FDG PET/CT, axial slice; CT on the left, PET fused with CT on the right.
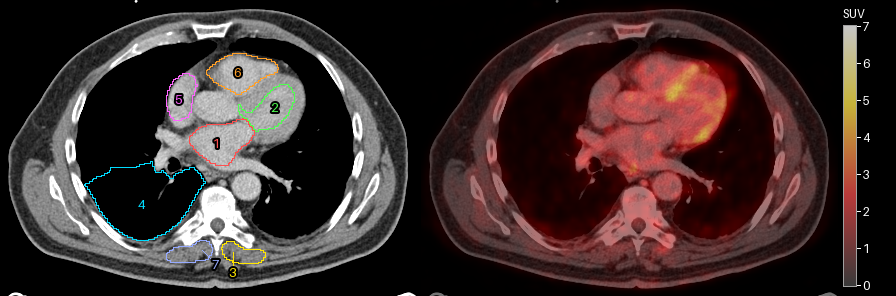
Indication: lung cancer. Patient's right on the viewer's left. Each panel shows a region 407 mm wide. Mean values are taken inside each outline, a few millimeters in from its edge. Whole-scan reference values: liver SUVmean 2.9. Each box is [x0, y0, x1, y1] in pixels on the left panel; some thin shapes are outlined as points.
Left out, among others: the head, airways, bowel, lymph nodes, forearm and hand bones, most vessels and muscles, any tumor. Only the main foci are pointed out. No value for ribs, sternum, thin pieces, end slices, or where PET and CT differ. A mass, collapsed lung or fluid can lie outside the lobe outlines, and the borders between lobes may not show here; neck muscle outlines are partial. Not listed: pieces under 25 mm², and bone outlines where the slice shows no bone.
The slice passes through the chest.
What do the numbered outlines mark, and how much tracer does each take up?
1: left atrium, mean SUV 1.8, below the liver
2: left ventricle, mean SUV 2.4, below the liver
3: left paraspinal muscles, mean SUV 1.1
4: lower lobe of the right lung, mean SUV 0.6, well below the liver
5: right atrium, mean SUV 1.3, below the liver
6: right ventricle, mean SUV 2.0, below the liver
7: right paraspinal muscles, mean SUV 1.1
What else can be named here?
Lower lobe of the left lung: [252, 158, 348, 240]; mean SUV 0.8, well below the liver
Middle lobe of the right lung: outline 202,41 212,42 214,48 176,75 166,90 165,108 160,123 155,127 158,148 152,160 135,166 110,165 109,155 98,137 98,113 105,99 121,90 143,86 161,70 178,66; mean SUV 0.5, well below the liver
Upper lobe of the left lung: outline 244,38 286,42 322,64 342,96 351,124 352,166 348,175 320,166 295,165 264,157 270,150 286,143 298,128 306,111 307,87 298,72 283,58 232,48; mean SUV 0.6, well below the liver
Upper lobe of the right lung: outline 176,44 195,46 178,65 161,69 149,82 121,89 104,99 97,113 97,137 111,166 103,174 82,182 76,143 79,118 92,90 122,62 156,47; mean SUV 0.4, well below the liver
Heart muscle: [239, 72, 306, 143]; mean SUV 3.3, similar to the liver
Aorta: [193, 90, 232, 122] and [232, 172, 260, 200]; mean SUV 1.9, below the liver
Pulmonary artery: [162, 150, 174, 158]
Left scapula: outline 375,175 378,176 376,190 351,221 350,218 353,212 361,203 366,189
Right scapula: outline 50,177 53,177 59,187 67,211 83,224 87,233 84,233 66,213 62,203 52,196
Sternum: [192, 22, 230, 38]
Vertebrae (parts of two levels): outline 216,187 231,193 234,199 231,225 248,236 251,246 244,246 231,235 222,234 226,223 218,215 209,221 209,228 214,232 204,232 187,245 187,238 204,225 204,192 and [212, 238, 221, 249]
Right ribs: [110, 44, 140, 68] and [72, 93, 84, 122] and [65, 139, 75, 163] and [73, 175, 84, 202] and outline 197,212 201,215 200,223 182,240 179,239 177,242 173,242 179,235 176,232 and outline 93,213 95,213 95,214 97,215 98,217 100,218 104,223 106,223 108,224 108,225 110,227 111,227 111,228 113,230 114,230 114,231 116,233 117,233 117,234 119,236 120,236 121,238 121,240 122,241 124,241 124,242 128,244 129,246 134,247 135,249 140,249 130,249 129,248 125,248 125,247 123,245 121,245 121,244 118,242 116,242 116,241 114,239 113,239 112,237 110,237 110,236 108,234 107,234 107,233 105,232 103,229 101,228 101,226 99,225 99,224 97,222 96,222 96,219 94,217 93,217
Left ribs: [319, 58, 343, 91] and [353, 113, 362, 140] and [352, 153, 362, 177] and [327, 193, 349, 231] and [234, 213, 245, 226]